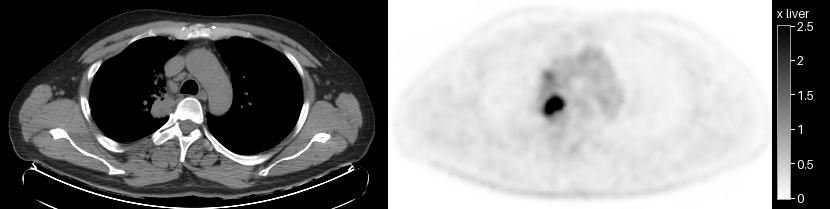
[18F]FDG PET/CT, axial view; CT on the left, PET in inverted gray scale on the right.
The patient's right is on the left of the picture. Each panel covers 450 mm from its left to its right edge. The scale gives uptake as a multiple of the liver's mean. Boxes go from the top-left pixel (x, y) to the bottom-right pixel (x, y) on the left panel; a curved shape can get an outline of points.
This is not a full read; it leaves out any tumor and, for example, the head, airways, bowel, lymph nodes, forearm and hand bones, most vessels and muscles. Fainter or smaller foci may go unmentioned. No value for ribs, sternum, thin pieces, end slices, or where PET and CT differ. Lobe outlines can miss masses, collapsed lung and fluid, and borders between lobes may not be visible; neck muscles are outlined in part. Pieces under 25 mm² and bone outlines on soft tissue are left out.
Thoracic level.
Outlined structures:
- Lower lobe of the left lung: outline (207, 115) (231, 134) (252, 139) (266, 150) (248, 155) (231, 151) (219, 142) (209, 128)
- Upper lobe of the left lung: (212, 37) to (302, 148); about 0.2 x liver
- Upper lobe of the right lung: (90, 37) to (183, 142); about 0.2 x liver
- Aorta: (186, 49) to (231, 114); about 0.7 x liver
- Left paraspinal muscles: (188, 142) to (215, 166); about 0.3 x liver
- Right paraspinal muscles: (149, 140) to (178, 169); about 0.4 x liver
- Left scapula: outline (318, 133) (325, 133) (329, 136) (323, 142) (313, 141) (298, 155) (273, 165) (266, 174) (260, 173) (275, 161) (290, 157) (301, 151)
- Right scapula: outline (57, 128) (64, 130) (74, 144) (80, 149) (104, 160) (114, 168) (122, 171) (110, 173) (107, 165) (100, 159) (81, 152) (65, 137) (55, 138) (52, 135) (51, 130)
- Sternum: (185, 24) to (214, 38)
- Vertebrae (parts of two levels): (175, 98) to (202, 123) and (154, 124) to (180, 144) and (191, 130) to (198, 134) and outline (176, 134) (182, 137) (200, 134) (198, 138) (189, 144) (185, 150) (182, 161) (180, 159) (181, 146) (179, 137); about 0.6 x liver
- Right ribs: (130, 33) to (148, 42) and (88, 62) to (99, 78) and (81, 98) to (89, 120) and (151, 115) to (174, 139) and (98, 136) to (121, 151)
- Left ribs: (286, 53) to (302, 75) and (296, 103) to (307, 133) and outline (205, 130) (227, 150) (238, 156) (266, 158) (254, 164) (238, 162) (219, 151) (208, 138)
A focus of increased uptake lies in the chest, right of the midline, next to the upper lobe of the right lung and the spine, at (154, 94) to (177, 117); peak above the display maximum of 2.5 x liver. Focal uptake in the chest, right of the midline, next to the upper lobe of the right lung, at (159, 74) to (163, 78): up to 1.5 x liver.